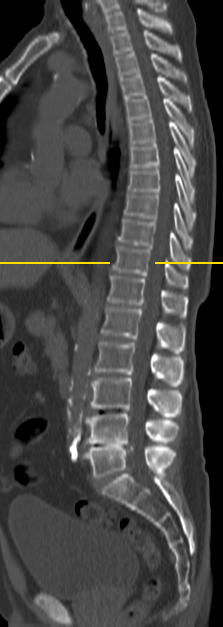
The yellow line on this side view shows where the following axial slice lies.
The line runs through the body of T11.
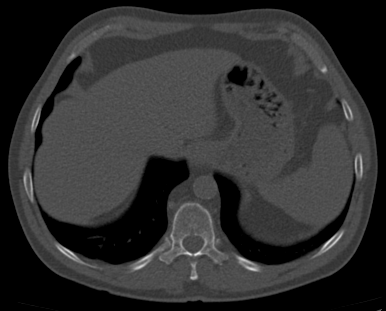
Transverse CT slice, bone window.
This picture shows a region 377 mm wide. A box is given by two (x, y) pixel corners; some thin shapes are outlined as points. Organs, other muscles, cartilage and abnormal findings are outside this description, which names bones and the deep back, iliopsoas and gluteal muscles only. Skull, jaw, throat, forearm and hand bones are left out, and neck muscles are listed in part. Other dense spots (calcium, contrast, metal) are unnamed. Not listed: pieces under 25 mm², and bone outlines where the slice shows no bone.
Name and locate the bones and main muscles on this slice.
Part of T10 at (190, 261)-(197, 279). T11 vertebra at (159, 203)-(225, 264). The left 8th rib is at (343, 100)-(352, 120). Left 9th rib at (355, 154)-(362, 179). The left 10th rib is at (312, 231)-(343, 257). Left 11th rib: (235, 255)-(258, 271). Right 8th rib at (32, 108)-(40, 131). Right 9th rib at (24, 169)-(32, 202). The right 10th rib is at (56, 243)-(97, 268). The right 11th rib is at (128, 239)-(169, 271). Left deep back muscles at (199, 261)-(261, 288). The right deep back muscles are at (130, 260)-(188, 287).